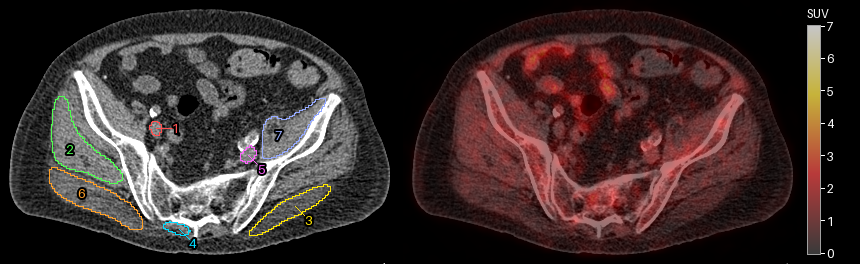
18F-FDG PET/CT, axial slice; CT on the left, PET fused with CT on the right.
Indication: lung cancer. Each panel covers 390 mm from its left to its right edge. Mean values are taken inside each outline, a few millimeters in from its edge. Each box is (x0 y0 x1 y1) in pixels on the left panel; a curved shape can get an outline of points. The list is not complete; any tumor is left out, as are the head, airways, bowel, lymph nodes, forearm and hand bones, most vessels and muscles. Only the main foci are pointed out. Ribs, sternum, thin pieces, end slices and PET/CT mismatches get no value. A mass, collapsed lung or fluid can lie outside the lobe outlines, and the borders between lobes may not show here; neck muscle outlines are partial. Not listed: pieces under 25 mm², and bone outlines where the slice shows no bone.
The slice passes through the pelvis.
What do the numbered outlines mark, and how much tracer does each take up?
1: right iliac vein
2: right gluteus medius, SUVmean about 1.1
3: left gluteus maximus, SUVmean about 0.6
4: right deep back muscles
5: left iliac vein
6: right gluteus maximus, SUVmean about 0.7
7: left iliopsoas, SUVmean about 1.1
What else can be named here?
Left iliac artery: (245 129 259 144)
Right iliac artery: (149 105 159 115)
Left deep back muscles: (205 226 225 237)
Left gluteus medius: outline 346,125 351,125 354,133 353,152 347,169 306,183 273,200 269,198 283,176 333,152 339,146; SUVmean about 0.9
Left gluteus minimus: outline 335,109 344,113 345,123 331,149 310,163 289,168 292,161 313,152 322,143 329,116; SUVmean about 0.8
Right gluteus minimus: outline 71,85 77,90 82,114 91,128 110,145 113,154 98,148 75,126 68,101; SUVmean about 1.2
Right iliopsoas: (91 78 145 137); SUVmean about 1.0
Left ilium: outline 331,93 338,96 339,101 328,116 321,143 308,154 289,161 277,172 259,209 239,231 234,232 238,213 248,203 258,166 291,149 322,111; SUVmean about 1.6
Right ilium: outline 75,72 82,73 87,79 107,120 121,133 144,144 148,155 147,217 132,194 114,145 101,137 86,118; SUVmean about 1.6
Sacrum: (148 158 254 235); SUVmean about 1.3